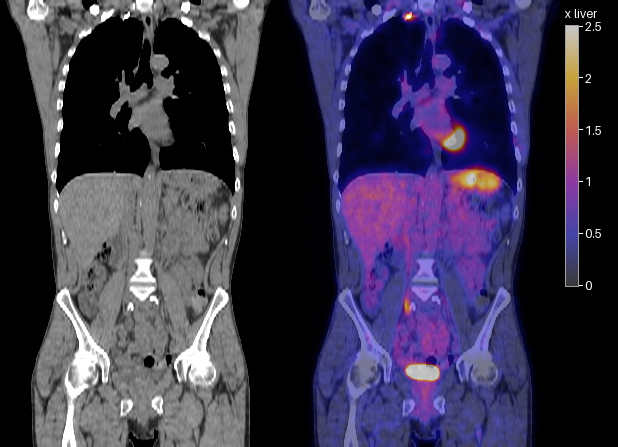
[18F]FDG PET/CT, coronal reformat; left: CT; right: fused PET/CT.
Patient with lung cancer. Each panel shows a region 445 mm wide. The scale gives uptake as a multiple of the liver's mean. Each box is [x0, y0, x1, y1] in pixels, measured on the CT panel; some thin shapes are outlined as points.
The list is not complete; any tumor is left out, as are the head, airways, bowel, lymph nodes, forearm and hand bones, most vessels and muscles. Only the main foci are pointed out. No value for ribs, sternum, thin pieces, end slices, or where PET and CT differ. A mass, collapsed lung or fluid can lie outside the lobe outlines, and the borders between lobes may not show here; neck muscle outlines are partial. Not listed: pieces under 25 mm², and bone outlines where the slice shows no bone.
The plane lies in the middle of the trunk.
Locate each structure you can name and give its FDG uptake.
Urinary bladder [119, 366, 160, 380]: peak over 2.5 x liver, where the scale ends. Liver, [59, 175, 140, 268], mean uptake on this slice 1.0 times the whole liver's mean. The left lower lobe is at [159, 116, 234, 193], mean uptake 0.3 times the liver's. The right lower lobe is at [56, 113, 149, 190], mean uptake 0.2 times the liver's. The right middle lobe is at [63, 100, 110, 118], mean uptake 0.1 times the liver's. The left upper lobe is at [154, 19, 227, 127], mean uptake 0.2 times the liver's. Right upper lobe, [64, 19, 142, 105], mean uptake 0.2 times the liver's. Pancreas, [164, 191, 179, 212], mean uptake 1.0 times the liver's. The spleen is at [218, 203, 227, 221]. Stomach [162, 169, 218, 193]: mean uptake 1.9 times the liver's. Left atrium [133, 103, 167, 140]: mean uptake 0.7 times the liver's. The aorta is at [140, 166, 160, 249] and [151, 56, 167, 68], mean uptake 0.8 times the liver's. Left iliac artery at [150, 297, 158, 305] and [169, 328, 172, 337]. Right iliac artery at [124, 303, 132, 315] and [113, 328, 116, 337]. Left iliac vein: [135, 300, 150, 308]. The left external iliac vein is at [170, 341, 175, 352]. Right iliac vein at [124, 291, 131, 302] and [110, 338, 115, 346]. Inferior vena cava, [121, 181, 137, 249], mean uptake 0.9 times the liver's. The pulmonary artery is at [121, 91, 145, 102] and [156, 78, 169, 90], mean uptake 0.8 times the liver's. The left gluteus medius is at [220, 309, 241, 371], mean uptake 0.2 times the liver's. Right gluteus medius [37, 316, 63, 383]: mean uptake 0.3 times the liver's. The left gluteus minimus is at [209, 319, 226, 374], mean uptake 0.3 times the liver's. The right gluteus minimus is at [60, 313, 75, 368], mean uptake 0.4 times the liver's. The left iliopsoas is at outline 162,272 167,275 170,281 173,281 175,290 178,291 189,328 198,319 202,319 206,313 191,346 188,346 187,349 182,349 181,352 176,349 173,328 163,293 and [201, 391, 210, 402], mean uptake 0.3 times the liver's. Right iliopsoas, [83, 266, 123, 349] and [76, 397, 82, 408], mean uptake 0.4 times the liver's. Left ilium and acetabulum outline 218,288 221,288 227,294 227,299 224,305 218,309 216,315 213,316 207,334 205,352 208,358 195,358 192,365 188,366 186,377 183,380 178,380 174,363 181,353 189,350 195,343 195,338 208,315: mean uptake 0.4 times the liver's. The left pubic bone is at [151, 397, 162, 415]. Right ilium and acetabulum outline 64,288 68,291 74,312 77,313 85,330 88,331 89,337 100,350 106,353 109,359 107,380 102,380 101,369 97,368 96,365 89,365 88,362 76,362 79,341 75,325 56,299: mean uptake 0.4 times the liver's. The right pubic bone is at [121, 400, 131, 415]. Left clavicle at [181, 3, 188, 12]. Right clavicle at [91, 6, 98, 15]. Left femur [189, 359, 215, 387]: mean uptake 0.2 times the liver's. The right femur is at [62, 359, 97, 446], mean uptake 0.2 times the liver's. Left humerus: [233, 0, 248, 8]. Right humerus [27, 0, 47, 18]: mean uptake 0.2 times the liver's. Vertebrae (parts of four levels) at [136, 0, 152, 2] and [137, 6, 150, 12] and [131, 259, 154, 280] and [130, 288, 153, 299]. Right ribs: [101, 9, 111, 21] and [79, 28, 90, 37] and [69, 47, 74, 55] and [63, 66, 68, 74] and [59, 81, 63, 90] and [57, 100, 62, 108] and [58, 119, 62, 130] and [55, 144, 59, 155] and [52, 172, 55, 183] and [54, 200, 57, 212] and [62, 234, 66, 243]. Left ribs: [182, 19, 191, 27] and [199, 31, 209, 40] and [214, 50, 219, 55] and [221, 66, 226, 74] and [224, 84, 229, 93] and [227, 103, 232, 112] and [229, 122, 234, 133] and [233, 147, 237, 162] and [235, 178, 239, 190] and [232, 206, 235, 218].
There is a focus of increased uptake in the chest, right of the midline, next to the right upper lobe (peak over 2.5 x liver, where the scale ends), at [122, 13, 132, 21].